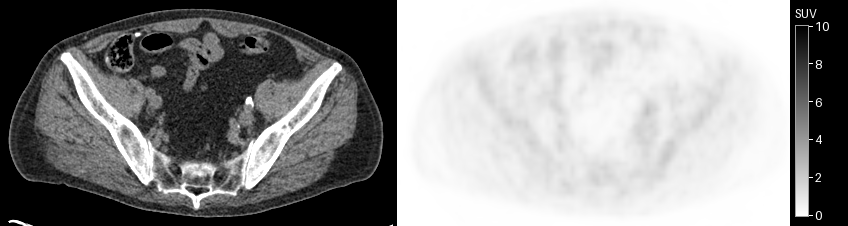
FDG PET/CT, transverse slice; CT on the left, PET in inverted gray scale on the right.
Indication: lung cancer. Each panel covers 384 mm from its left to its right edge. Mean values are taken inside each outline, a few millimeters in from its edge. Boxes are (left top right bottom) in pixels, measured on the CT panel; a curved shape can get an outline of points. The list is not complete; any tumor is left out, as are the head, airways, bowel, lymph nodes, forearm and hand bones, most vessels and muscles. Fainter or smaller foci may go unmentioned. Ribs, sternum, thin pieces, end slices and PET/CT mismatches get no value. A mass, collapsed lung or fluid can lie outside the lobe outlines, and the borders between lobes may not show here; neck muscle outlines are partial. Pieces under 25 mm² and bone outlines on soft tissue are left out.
The slice passes through the pelvis.
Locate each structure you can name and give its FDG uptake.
Structures:
- Left iliac artery: (246 97 253 106)
- Right iliac artery: (146 87 154 96)
- Left iliac vein: (238 105 253 126)
- Right iliac vein: (149 93 160 109)
- Left deep back muscles: (209 196 225 204)
- Right deep back muscles: (165 193 190 204)
- Left gluteus maximus: outline 323,156 330,158 330,166 310,183 275,193 264,200 251,200 255,191 278,174 296,170; SUVmean 0.6
- Right gluteus maximus: (44 144 150 198); SUVmean 0.6
- Left gluteus medius: outline 346,90 354,94 354,116 344,140 310,157 280,166 278,164 289,150 331,115; SUVmean 0.7
- Right gluteus medius: outline 46,81 53,82 60,100 86,127 114,148 120,154 120,160 85,144 55,140 41,130 38,105; SUVmean 0.7
- Left gluteus minimus: outline 337,76 342,76 345,87 330,112 316,126 292,141 292,134 314,115 325,98 326,88; SUVmean 0.8
- Right gluteus minimus: outline 58,67 65,70 74,92 107,130 108,138 84,121 60,92 55,80; SUVmean 0.7
- Left iliopsoas: (255 64 325 118); SUVmean 0.9
- Right iliopsoas: (83 59 142 115); SUVmean 0.9
- Left ilium: outline 335,62 341,65 341,70 325,88 313,115 288,137 264,177 246,187 246,168 258,136 296,105; SUVmean 1.4
- Right ilium: outline 63,53 71,54 87,71 105,100 127,117 147,142 150,159 147,180 138,178 118,149 111,131 81,100 71,71 61,60; SUVmean 1.3
- Sacrum: outline 149,144 168,159 165,164 168,172 177,181 183,173 181,165 186,162 207,164 214,167 211,180 217,187 224,184 231,173 231,168 225,164 244,153 251,144 244,184 234,195 220,192 206,195 195,207 185,193 158,190 157,182 151,180 149,172; SUVmean 1.2